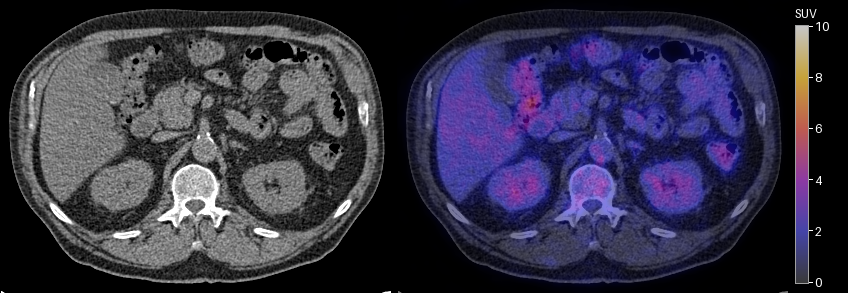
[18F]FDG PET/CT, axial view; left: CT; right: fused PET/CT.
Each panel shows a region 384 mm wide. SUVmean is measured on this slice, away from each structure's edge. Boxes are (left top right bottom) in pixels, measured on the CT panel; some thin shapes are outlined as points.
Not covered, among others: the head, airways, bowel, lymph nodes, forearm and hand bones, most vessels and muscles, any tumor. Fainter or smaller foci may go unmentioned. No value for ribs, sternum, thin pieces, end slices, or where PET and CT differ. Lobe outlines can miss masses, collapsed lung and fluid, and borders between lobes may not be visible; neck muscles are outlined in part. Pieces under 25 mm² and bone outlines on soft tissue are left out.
Abdomen.
Left adrenal gland: (229 140 245 148). Gallbladder, (89 62 119 87), SUVmean about 1.5. The left kidney is at (243 160 305 213), SUVmean about 2.7. Right kidney, (89 159 153 210), SUVmean about 2.9. Liver (40 45 125 201): SUVmean about 2.3. Pancreas, (155 86 193 127), SUVmean about 1.9. Aorta, (192 134 216 161), SUVmean about 2.3. Inferior vena cava: (152 131 176 141). The left deep back muscles are at (203 220 288 264), SUVmean about 0.7. Right deep back muscles (109 223 191 264): SUVmean about 0.6. Right psoas: (163 192 168 202). Vertebra, (158 165 230 227), SUVmean about 2.6. The right ribs are at (49 203 71 222) and (114 231 139 238). Left ribs at (358 103 367 124) and (335 199 351 216) and (255 228 279 236).
Increased uptake in or close to the right kidney lies at (116 188 121 196); peak SUV 4.4 in this picture.
There is increased uptake at (125 95 140 112) (peak SUV 5.1 in this picture).